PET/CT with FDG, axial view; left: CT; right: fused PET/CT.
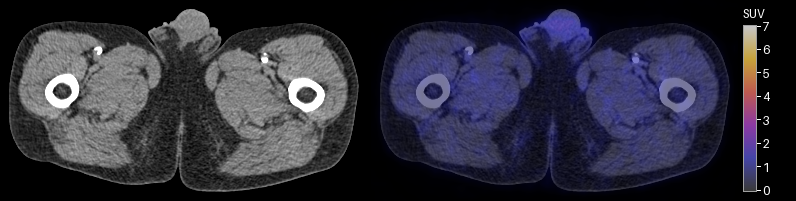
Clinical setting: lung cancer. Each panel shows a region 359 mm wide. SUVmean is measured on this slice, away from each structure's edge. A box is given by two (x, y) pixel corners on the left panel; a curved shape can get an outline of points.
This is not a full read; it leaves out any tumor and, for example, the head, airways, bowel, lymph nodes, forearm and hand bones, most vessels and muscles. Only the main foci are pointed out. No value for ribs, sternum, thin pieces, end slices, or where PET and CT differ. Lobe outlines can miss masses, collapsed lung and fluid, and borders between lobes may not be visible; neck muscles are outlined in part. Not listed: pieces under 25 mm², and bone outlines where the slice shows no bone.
Upper thighs.
| Structure | Location | Uptake |
|---|---|---|
| left gluteus maximus | (233, 121)-(315, 171) | mean SUV 0.6 |
| right gluteus maximus | (52, 120)-(124, 163) | mean SUV 0.5 |
| left femur | (288, 77)-(324, 112) | mean SUV 0.7 |
| right femur | (45, 73)-(78, 108) | mean SUV 0.6 |